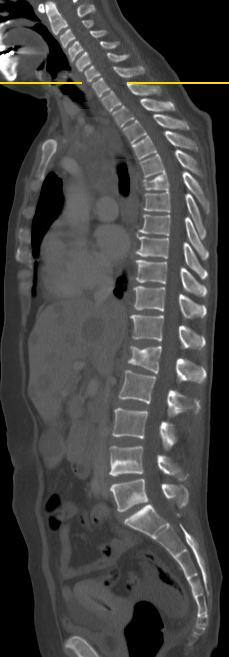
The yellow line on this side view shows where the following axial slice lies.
Level: C7.
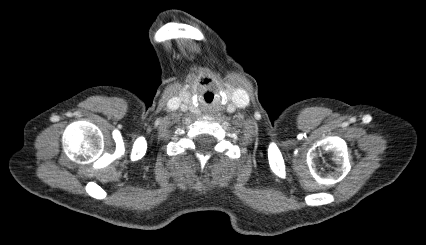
Axial CT, soft-tissue window.
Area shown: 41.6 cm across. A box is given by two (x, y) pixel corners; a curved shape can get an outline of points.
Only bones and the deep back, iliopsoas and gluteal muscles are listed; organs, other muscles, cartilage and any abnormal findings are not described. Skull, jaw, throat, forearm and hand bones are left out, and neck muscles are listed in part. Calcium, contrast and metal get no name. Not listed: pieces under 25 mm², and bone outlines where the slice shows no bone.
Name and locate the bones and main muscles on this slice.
Structures:
- C7 vertebra: (187, 122)-(224, 138) and (174, 128)-(184, 134) and (216, 147)-(224, 151) and (228, 133)-(236, 138)
- Part of T1: (167, 139)-(193, 155) and (216, 142)-(239, 158) and (200, 156)-(206, 166)
- Left clavicle: (268, 142)-(286, 178)
- Right clavicle: (130, 137)-(146, 160)
- Left humerus: (306, 136)-(350, 184)
- Right humerus: (63, 120)-(103, 165)
- Left scapula: (306, 192)-(332, 205)
- Right scapula: outline (116, 130) (123, 142) (125, 159) (114, 161) (102, 168) (90, 167) (104, 151) (112, 153) (115, 150) (113, 132) and (85, 182)-(105, 198)
- Left deep back muscles: (209, 157)-(232, 184)
- Right deep back muscles: (169, 156)-(195, 184)